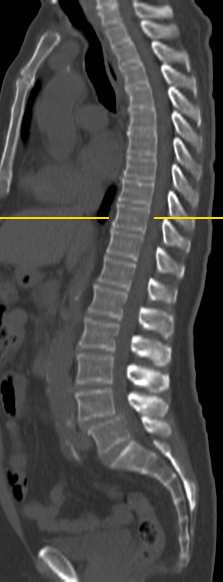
The yellow line on this side view shows where the following axial slice lies.
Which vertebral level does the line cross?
The line crosses the T10 vertebral body.
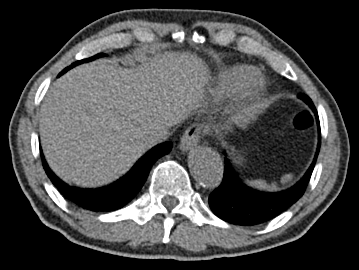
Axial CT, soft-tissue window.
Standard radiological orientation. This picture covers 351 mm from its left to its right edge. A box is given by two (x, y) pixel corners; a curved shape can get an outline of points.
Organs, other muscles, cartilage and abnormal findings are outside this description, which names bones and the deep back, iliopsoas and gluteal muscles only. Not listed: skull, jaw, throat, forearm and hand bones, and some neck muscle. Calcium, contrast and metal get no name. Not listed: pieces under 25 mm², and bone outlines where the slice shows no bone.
| Structure | Location |
|---|---|
| part of T9 | (164, 217)-(174, 241) |
| T10 vertebra | (135, 162)-(200, 224) |
| left 6th rib | (282, 65)-(297, 79) |
| left 7th rib | (318, 106)-(326, 137) |
| left 8th rib | (310, 165)-(320, 190) |
| left 9th rib | (258, 212)-(291, 233) |
| left 10th rib | outline (194, 194) (197, 194) (205, 207) (226, 225) (203, 222) (191, 205) |
| right 7th rib | (34, 80)-(49, 104) |
| right 8th rib | (31, 134)-(38, 157) |
| right 9th rib | (45, 185)-(69, 211) |
| right 10th rib | outline (146, 193) (149, 196) (148, 202) (140, 207) (132, 218) (117, 221) (104, 221) (99, 218) (126, 208) |
| left deep back muscles | (171, 222)-(232, 247) |
| right deep back muscles | (108, 219)-(163, 241) |